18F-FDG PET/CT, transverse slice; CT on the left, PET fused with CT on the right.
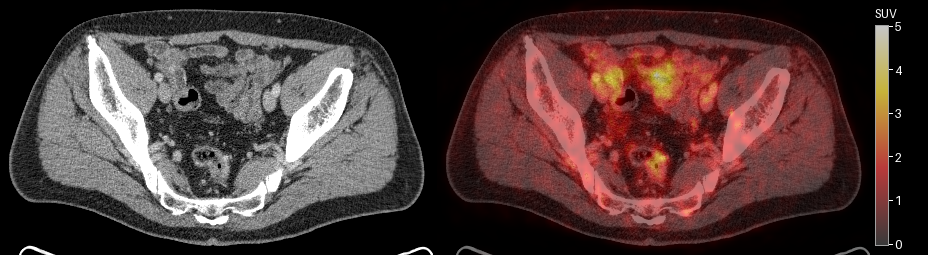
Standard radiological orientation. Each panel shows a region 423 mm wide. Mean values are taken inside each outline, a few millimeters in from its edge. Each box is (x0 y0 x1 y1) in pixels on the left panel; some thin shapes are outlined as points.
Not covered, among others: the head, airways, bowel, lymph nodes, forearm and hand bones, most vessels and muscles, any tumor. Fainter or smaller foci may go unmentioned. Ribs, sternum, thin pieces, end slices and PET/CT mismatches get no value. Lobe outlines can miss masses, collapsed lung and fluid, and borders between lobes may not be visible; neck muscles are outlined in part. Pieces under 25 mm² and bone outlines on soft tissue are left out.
Pelvic level.
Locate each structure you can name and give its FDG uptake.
Anatomy and uptake:
- Left iliac artery: (272 82 280 95)
- Right iliac artery: (155 73 162 81)
- Left iliac vein: (263 90 275 111)
- Right iliac vein: (158 82 171 101)
- Left gluteus maximus: outline 366,159 386,161 391,167 391,174 379,186 315,198 268,225 258,222 260,213 307,173 348,166; SUVmean 0.6
- Right gluteus maximus: outline 44,141 85,153 125,173 154,198 165,212 165,220 147,217 106,192 55,177 41,157 39,147; SUVmean 0.7
- Left gluteus medius: (309 90 392 165); SUVmean 0.9
- Right gluteus medius: (39 67 117 157); SUVmean 0.8
- Left gluteus minimus: outline 363,73 371,76 374,88 366,99 362,114 336,137 318,143 349,108 353,84; SUVmean 1.0
- Right gluteus minimus: outline 76,55 85,64 86,92 114,130 115,138 90,120 73,97 69,66; SUVmean 1.0
- Left iliopsoas: (281 49 348 109); SUVmean 0.7
- Right iliopsoas: (103 41 154 108); SUVmean 1.0
- Left ilium: (286 67 352 161) and (266 170 282 191); SUVmean 1.3
- Right ilium: outline 89,36 108,59 120,91 142,115 149,157 155,171 159,172 155,175 155,188 147,186 141,167 90,98; SUVmean 1.3
- Sacrum: outline 158,175 176,195 201,201 240,198 254,192 263,182 266,190 263,206 251,215 229,211 223,223 200,222 195,217 194,208 173,214 161,203; SUVmean 1.3